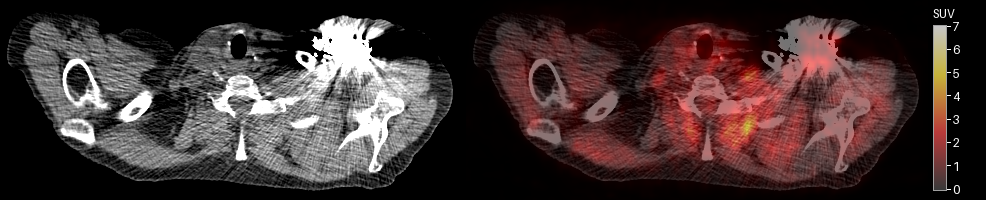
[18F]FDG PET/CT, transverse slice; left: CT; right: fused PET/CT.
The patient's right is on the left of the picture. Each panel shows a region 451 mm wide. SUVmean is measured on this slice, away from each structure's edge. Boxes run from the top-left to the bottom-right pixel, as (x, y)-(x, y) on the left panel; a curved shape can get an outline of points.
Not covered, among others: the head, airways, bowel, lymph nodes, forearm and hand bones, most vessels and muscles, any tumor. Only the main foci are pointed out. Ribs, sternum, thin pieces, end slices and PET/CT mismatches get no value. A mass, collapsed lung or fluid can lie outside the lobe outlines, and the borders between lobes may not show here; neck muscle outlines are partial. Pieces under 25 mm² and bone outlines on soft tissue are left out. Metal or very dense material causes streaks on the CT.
Level of the thoracic inlet.
The left paraspinal muscles are at (248, 118)-(279, 158), mean SUV 2.0 away from the focus. Right paraspinal muscles, (200, 112)-(231, 147), mean SUV 1.9. Left clavicle: (293, 51)-(317, 73). Right clavicle (116, 90)-(151, 121): mean SUV 0.6. The left humerus is at (386, 76)-(406, 97). Right humerus, (63, 58)-(103, 112), mean SUV 0.3. Left scapula, outline (381, 91) (402, 98) (404, 106) (400, 113) (386, 122) (387, 136) (376, 156) (379, 169) (369, 170) (373, 146) (366, 138) (350, 139) (338, 156) (331, 158) (345, 135) (353, 133) (360, 125) (351, 112) (371, 105), mean SUV 0.9. Right scapula, (62, 112)-(93, 145) and (100, 103)-(106, 109), mean SUV 0.6. The vertebrae (parts of three levels) are at (214, 72)-(222, 80) and (228, 75)-(253, 84) and outline (226, 85) (235, 90) (254, 85) (262, 97) (229, 95) (227, 103) (234, 112) (232, 115) (218, 109) (208, 95) (212, 92) (225, 92) and (258, 99)-(285, 112) and (249, 102)-(260, 114) and (237, 133)-(245, 160). The left ribs are at (276, 95)-(296, 106) and (291, 116)-(317, 127).
There is a focus of increased uptake in the lower neck, left of the midline, next to the left paraspinal muscles (SUV up to 5.0 here), at (275, 115)-(288, 136). There is a focus of increased uptake in the lower neck, left of the midline (SUV up to 3.4 here), at (279, 73)-(284, 79). A focus of increased uptake lies in the left paraspinal muscles, at (259, 124)-(268, 134); SUV up to 3.3 here.